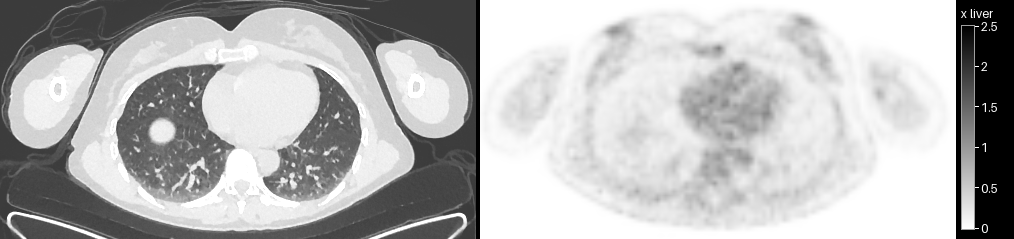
PET/CT with FDG, axial view (lung window); left: CT; right: PET, darker meaning more uptake.
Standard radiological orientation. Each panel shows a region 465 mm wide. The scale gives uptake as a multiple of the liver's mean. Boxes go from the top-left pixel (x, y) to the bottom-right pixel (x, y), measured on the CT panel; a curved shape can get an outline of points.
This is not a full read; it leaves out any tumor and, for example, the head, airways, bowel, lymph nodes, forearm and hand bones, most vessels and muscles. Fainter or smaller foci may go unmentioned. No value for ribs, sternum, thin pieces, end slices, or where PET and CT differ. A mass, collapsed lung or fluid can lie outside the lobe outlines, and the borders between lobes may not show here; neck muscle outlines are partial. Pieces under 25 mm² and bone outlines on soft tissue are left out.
Lower chest and upper abdomen.
Liver: (150, 119) to (173, 144). Left lower lobe: (263, 133) to (361, 201). Right lower lobe: (117, 122) to (233, 202). Right middle lobe: (116, 64) to (219, 133). The left upper lobe is at (302, 68) to (361, 136), mean uptake 0.2 times the liver's. Myocardium at outline (292, 72) (301, 72) (314, 80) (318, 101) (308, 124) (297, 133) (282, 138) (279, 134) (292, 128) (309, 108) (309, 85) (303, 79) (290, 79) (268, 102) (254, 111) (252, 106) (276, 80). Left atrium, (236, 115) to (278, 144), mean uptake 0.8 times the liver's. The right atrium is at (202, 80) to (248, 131), mean uptake 0.9 times the liver's. Left ventricle, (253, 79) to (309, 133), mean uptake 0.8 times the liver's. The right ventricle is at (229, 63) to (291, 107), mean uptake 0.8 times the liver's. Aorta, (259, 150) to (279, 172), mean uptake 0.7 times the liver's. Left deep back muscles, (245, 200) to (289, 219), mean uptake 0.3 times the liver's. The right deep back muscles are at (201, 199) to (237, 218), mean uptake 0.4 times the liver's. The left humerus is at (408, 73) to (425, 98), mean uptake 0.3 times the liver's. The right humerus is at (48, 76) to (66, 101), mean uptake 0.2 times the liver's. The sternum is at (217, 48) to (248, 61). Vertebrae (parts of two levels): (225, 149) to (257, 193) and (238, 200) to (244, 213). Right ribs: (121, 83) to (135, 104) and (110, 120) to (115, 134) and (110, 143) to (117, 159) and (118, 165) to (129, 182) and outline (222, 176) (225, 177) (226, 183) (211, 202) (191, 207) (181, 205) (197, 200) (211, 192) and (139, 188) to (163, 207). Left ribs: (319, 66) to (343, 84) and (358, 103) to (365, 118) and (361, 129) to (368, 145) and (352, 155) to (360, 173) and outline (259, 178) (275, 196) (297, 202) (300, 205) (287, 206) (271, 203) (257, 185) and (318, 183) to (343, 205).